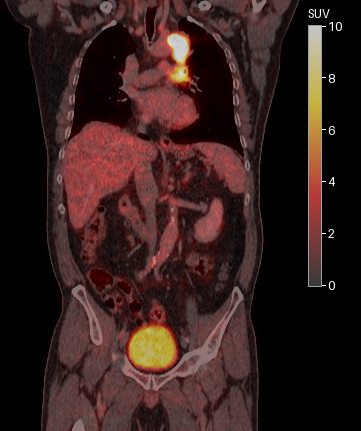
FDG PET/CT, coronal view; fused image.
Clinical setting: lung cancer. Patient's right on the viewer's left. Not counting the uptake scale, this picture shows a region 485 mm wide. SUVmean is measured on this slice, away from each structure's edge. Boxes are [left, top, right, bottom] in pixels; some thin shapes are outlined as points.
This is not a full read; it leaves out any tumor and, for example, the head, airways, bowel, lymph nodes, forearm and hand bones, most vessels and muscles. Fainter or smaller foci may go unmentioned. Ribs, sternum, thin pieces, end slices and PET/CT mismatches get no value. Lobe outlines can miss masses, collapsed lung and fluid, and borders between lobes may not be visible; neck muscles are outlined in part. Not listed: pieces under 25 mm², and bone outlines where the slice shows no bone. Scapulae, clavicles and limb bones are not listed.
The plane lies in the middle of the trunk.
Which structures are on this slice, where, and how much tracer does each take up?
[{"structure": "left adrenal gland", "location": "[184, 165, 192, 181]"}, {"structure": "left kidney", "location": "[194, 197, 222, 243]", "uptake": "SUVmean 2.0"}, {"structure": "liver", "location": "[62, 122, 134, 228] and [148, 144, 156, 160]", "uptake": "SUVmean 2.4"}, {"structure": "left lower lobe", "location": "[169, 99, 242, 155]", "uptake": "SUVmean 0.3"}, {"structure": "right lower lobe", "location": "outline 130,111 130,115 123,122 123,125 115,125 108,121 87,121 70,138 73,122 80,118 95,116 96,114 128,114 and [138, 133, 147, 140]"}, {"structure": "right middle lobe", "location": "[74, 88, 129, 121]", "uptake": "SUVmean 0.4"}, {"structure": "left upper lobe", "location": "[178, 19, 231, 111]", "uptake": "SUVmean 0.5"}, {"structure": "right upper lobe", "location": "[76, 24, 134, 102]", "uptake": "SUVmean 0.3"}, {"structure": "spleen", "location": "[192, 142, 245, 192]", "uptake": "SUVmean 1.9"}, {"structure": "stomach", "location": "[169, 146, 191, 158]", "uptake": "SUVmean 1.8"}, {"structure": "myocardium", "location": "[171, 96, 196, 126]", "uptake": "SUVmean 2.4"}, {"structure": "left atrium", "location": "[138, 86, 179, 119]", "uptake": "SUVmean 1.9"}, {"structure": "right atrium", "location": "[141, 114, 148, 121]"}, {"structure": "left ventricle", "location": "[173, 103, 183, 119]"}, {"structure": "aorta", "location": "[159, 187, 177, 258] and [153, 39, 172, 55]", "uptake": "SUVmean 1.9"}, {"structure": "left iliac or femoral artery", "location": "[154, 257, 164, 280] and [185, 335, 189, 340]"}, {"structure": "right iliac or femoral artery", "location": "[138, 259, 158, 278] and [119, 319, 126, 334]"}, {"structure": "left iliac or femoral vein", "location": "[180, 335, 187, 348]"}, {"structure": "right iliac or femoral vein", "location": "[119, 332, 128, 346]"}, {"structure": "inferior vena cava", "location": "[134, 139, 156, 261] and [138, 118, 149, 132]", "uptake": "SUVmean 1.8"}, {"structure": "pulmonary artery", "location": "[137, 62, 175, 85]", "uptake": "SUVmean 1.6"}, {"structure": "left gluteus medius", "location": "[232, 302, 247, 363]", "uptake": "SUVmean 0.9"}, {"structure": "right gluteus medius", "location": "[58, 304, 76, 353]", "uptake": "SUVmean 0.8"}, {"structure": "left gluteus minimus", "location": "[221, 319, 234, 366]", "uptake": "SUVmean 0.9"}, {"structure": "right gluteus minimus", "location": "[77, 302, 87, 344]", "uptake": "SUVmean 0.9"}, {"structure": "left iliopsoas", "location": "[185, 294, 229, 348] and [202, 371, 223, 400]", "uptake": "SUVmean 0.9"}, {"structure": "right iliopsoas", "location": "outline 88,298 92,298 114,320 118,334 114,348 108,349 103,358 103,370 92,387 87,387 84,383 84,365 102,359 104,337 96,318 96,313", "uptake": "SUVmean 0.9"}, {"structure": "left hip bone", "location": "outline 233,287 237,287 240,290 242,297 229,315 214,357 204,359 192,374 187,376 176,374 167,379 155,391 153,389 153,375 167,373 176,366 185,352 198,349 204,344 205,339 227,312 232,299", "uptake": "SUVmean 1.0"}, {"structure": "right hip bone", "location": "outline 79,283 83,285 85,297 97,319 101,334 100,344 94,344 84,305 80,303 80,300 71,291 and outline 124,354 128,363 134,369 150,377 148,389 144,389 138,381 128,374 124,374 121,368 122,362 124,363 and [112, 350, 116, 361]", "uptake": "SUVmean 1.1"}, {"structure": "right ribs", "location": "[102, 21, 114, 29] and [84, 41, 90, 46] and [76, 58, 81, 66] and [73, 75, 78, 83] and [70, 96, 74, 104] and [68, 111, 73, 119] and [65, 127, 69, 136] and [59, 148, 62, 158] and [57, 174, 61, 183] and [58, 204, 64, 213]"}, {"structure": "left ribs", "location": "[187, 17, 201, 25] and [213, 34, 219, 40] and [224, 49, 229, 57] and [229, 64, 234, 70] and [233, 79, 237, 87] and [232, 94, 237, 104] and [235, 114, 239, 125] and [239, 135, 245, 147] and [244, 161, 248, 170] and [244, 193, 248, 203]"}]
Increased uptake in the chest, left of the midline, next to the left upper lobe and the aorta covers [166, 32, 190, 85] (peak above SUV 10, the top of the scale).
Further areas of uptake in the abdomen or pelvis: [128, 324, 175, 368]; peak SUV 8.6 in this picture.